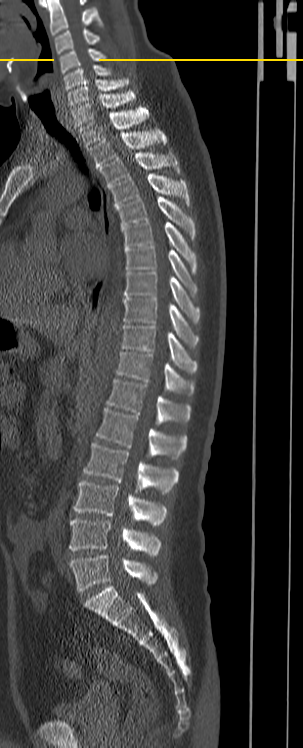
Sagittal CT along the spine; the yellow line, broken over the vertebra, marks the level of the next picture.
The line runs through the body of C4.
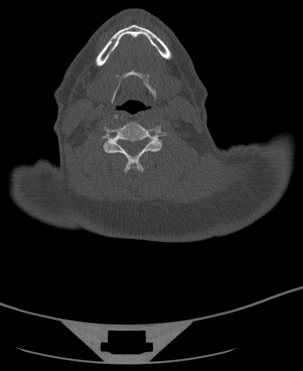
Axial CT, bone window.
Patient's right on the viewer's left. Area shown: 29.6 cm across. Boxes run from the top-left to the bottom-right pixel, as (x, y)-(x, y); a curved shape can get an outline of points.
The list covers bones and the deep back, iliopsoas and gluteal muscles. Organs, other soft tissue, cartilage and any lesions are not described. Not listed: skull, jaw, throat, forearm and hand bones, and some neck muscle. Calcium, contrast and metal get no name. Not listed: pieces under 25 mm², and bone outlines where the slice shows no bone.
| Structure | Location |
|---|---|
| C4 | (102, 122)-(165, 171) |